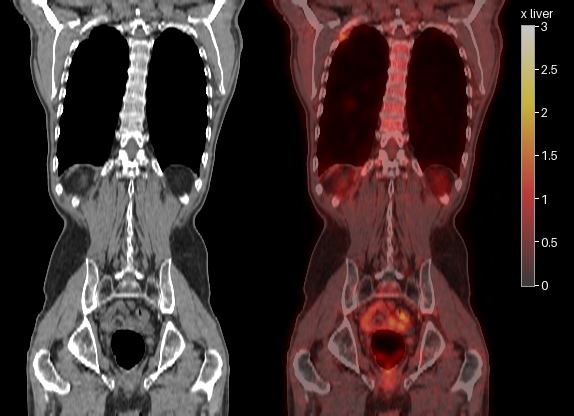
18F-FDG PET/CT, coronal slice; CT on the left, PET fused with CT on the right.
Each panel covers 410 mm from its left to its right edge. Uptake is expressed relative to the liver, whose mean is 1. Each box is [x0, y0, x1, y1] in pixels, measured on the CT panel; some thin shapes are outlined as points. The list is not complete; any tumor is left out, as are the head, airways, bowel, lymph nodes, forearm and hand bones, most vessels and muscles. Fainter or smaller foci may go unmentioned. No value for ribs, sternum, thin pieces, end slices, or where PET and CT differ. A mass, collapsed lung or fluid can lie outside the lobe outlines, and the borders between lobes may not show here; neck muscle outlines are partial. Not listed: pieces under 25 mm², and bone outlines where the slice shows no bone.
The plane lies in the back part of the trunk.
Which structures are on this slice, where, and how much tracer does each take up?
Anatomy and uptake:
Left lower lobe: [147, 41, 206, 171]; mean uptake 0.2 times the liver's
Right lower lobe: [57, 63, 128, 171]; mean uptake 0.2 times the liver's
Left upper lobe: outline 167,28 177,28 181,34 185,34 186,38 190,38 199,55 187,49 185,43 178,43 177,40 176,43 156,43
Right upper lobe: [67, 25, 128, 83]; mean uptake 0.2 times the liver's
Left deep back muscles: [134, 175, 174, 268] and [141, 3, 157, 21]; mean uptake 0.4 times the liver's
Right deep back muscles: [84, 181, 127, 271] and [114, 6, 133, 24]; mean uptake 0.4 times the liver's
Left gluteus maximus: outline 193,297 197,297 204,312 214,325 218,335 218,343 215,346 202,331; mean uptake 0.4 times the liver's
Right gluteus maximus: [38, 297, 61, 343]; mean uptake 0.3 times the liver's
Left gluteus medius: outline 172,266 179,269 182,277 185,278 188,285 188,306 193,315 199,319 201,331 206,335 212,346 206,346 201,340 198,331 189,331 189,328 185,327 183,322 180,321 172,277; mean uptake 0.4 times the liver's
Right gluteus medius: [60, 263, 85, 324] and [51, 325, 58, 334]; mean uptake 0.3 times the liver's
Left ilium, acetabulum and ischium: outline 168,322 171,322 173,327 177,328 184,341 184,349 171,365 167,365 166,368 158,372 154,381 145,390 144,378 146,375 151,375 152,372 158,371 161,344; mean uptake 0.3 times the liver's
Left ilium: [159, 260, 174, 312]; mean uptake 0.3 times the liver's
Right ilium, acetabulum and ischium: [68, 260, 98, 371]; mean uptake 0.3 times the liver's
Right ischium: [102, 375, 113, 387]
Sacrum: [96, 275, 139, 306] and [144, 278, 160, 306] and [115, 266, 142, 277]; mean uptake 0.4 times the liver's
Left femur: [192, 350, 221, 399]; mean uptake 0.1 times the liver's
Right femur: [33, 350, 69, 399]; mean uptake 0.1 times the liver's
Left scapula: outline 216,0 225,0 221,8 218,9 215,18 212,19 210,25 218,50 218,58 222,72 223,93 221,93 221,91 219,90 221,83 221,72 210,31 205,24 202,24 201,21 199,22 199,24 191,24 191,22 189,21 189,19 207,19 208,16 211,15; mean uptake 0.3 times the liver's
Right scapula: outline 32,0 45,0 47,8 53,13 59,25 66,25 67,22 78,22 75,27 69,27 68,24 66,27 62,27 55,41 54,96 52,96 52,69 56,31 49,24 43,6 34,5; mean uptake 0.4 times the liver's
Vertebrae (parts of 16 levels): [136, 9, 138, 15] and [130, 19, 144, 24] and [143, 22, 157, 33] and [124, 25, 135, 33] and [131, 38, 144, 43] and [131, 41, 149, 58] and [128, 56, 147, 71] and [127, 72, 145, 87] and [123, 84, 145, 99] and [121, 100, 144, 115] and [120, 116, 142, 133] and [120, 134, 130, 146] and [133, 134, 142, 146] and [115, 150, 147, 177] and [116, 172, 120, 177] and [143, 172, 146, 177] and [128, 178, 133, 196] and [127, 200, 131, 218] and [127, 219, 132, 234] and [127, 238, 132, 249] and [127, 253, 132, 265]; mean uptake 1.0 times the liver's
Right ribs: outline 92,19 107,19 107,21 100,21 99,24 92,24 91,27 87,27 86,30 82,30 81,33 82,28 84,27 84,25 87,25 88,22 91,22 92,21 and [119, 25, 123, 30] and [128, 38, 130, 46] and [70, 41, 77, 52] and [65, 56, 69, 65] and [62, 72, 66, 80] and [59, 91, 64, 99] and [57, 106, 62, 118] and [55, 128, 58, 140] and [116, 131, 119, 137] and [53, 156, 57, 168] and [102, 160, 113, 174] and [56, 185, 61, 193] and [72, 197, 77, 205]
Left ribs: [158, 22, 170, 30] and [175, 25, 196, 37] and [150, 38, 153, 46] and [200, 47, 206, 58] and [205, 69, 210, 77] and [206, 88, 211, 96] and [207, 106, 210, 118] and [206, 128, 210, 140] and [144, 134, 147, 140] and [202, 153, 207, 165] and [152, 160, 161, 174] and [196, 178, 201, 190] and [180, 194, 188, 202]
Focal uptake in the chest, right of the midline, next to the right upper lobe, at [80, 34, 84, 40]: peak uptake 1.7 times the liver's mean.